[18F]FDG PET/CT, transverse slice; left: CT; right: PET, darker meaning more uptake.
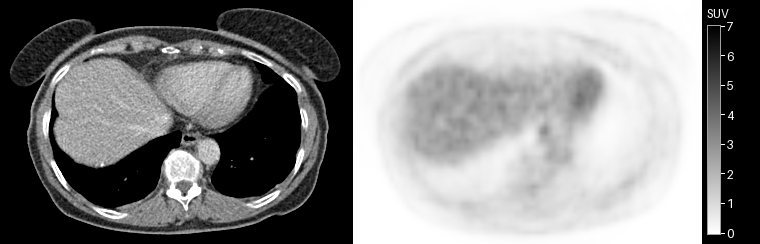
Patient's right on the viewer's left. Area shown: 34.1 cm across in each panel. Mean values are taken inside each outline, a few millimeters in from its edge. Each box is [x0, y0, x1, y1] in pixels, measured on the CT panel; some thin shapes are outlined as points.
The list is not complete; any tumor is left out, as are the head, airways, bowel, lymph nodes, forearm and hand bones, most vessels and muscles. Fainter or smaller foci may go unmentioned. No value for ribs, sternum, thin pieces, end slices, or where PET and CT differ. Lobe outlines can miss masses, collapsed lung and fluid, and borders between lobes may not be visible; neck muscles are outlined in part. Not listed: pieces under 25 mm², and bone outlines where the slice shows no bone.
Lower chest and upper abdomen.
On this slice:
- Liver: [54, 58, 165, 164]; SUVmean about 2.5
- Left lower lobe: [212, 81, 300, 197]; SUVmean about 0.5
- Right lower lobe: outline 52,109 56,110 51,122 54,143 77,164 95,169 116,164 161,136 179,132 179,143 163,156 156,184 150,192 114,208 97,205 66,180 55,160 49,134; SUVmean about 0.6
- Left upper lobe: [257, 62, 282, 86]
- Myocardium: [198, 65, 254, 126]; SUVmean about 2.3
- Left ventricle: [220, 72, 247, 106]; SUVmean about 3.2
- Right ventricle: [161, 61, 230, 111]; SUVmean about 2.0
- Aorta: [197, 139, 220, 164]; SUVmean about 1.9
- Inferior vena cava: [144, 115, 171, 138]; SUVmean about 2.0
- Left deep back muscles: [191, 196, 239, 218]; SUVmean about 0.9
- Right deep back muscles: [135, 199, 182, 221]; SUVmean about 1.0
- Vertebrae (parts of two levels): outline 174,152 190,155 197,162 197,169 195,162 189,160 188,157 185,159 185,163 182,161 180,164 174,163 176,168 172,164 170,174 180,175 182,178 172,181 166,171 168,168 166,161 and [189, 184, 199, 192] and [168, 185, 179, 192] and [168, 190, 200, 209]
- Right ribs: [52, 67, 68, 83] and [43, 113, 50, 135] and [52, 162, 68, 189] and [95, 209, 127, 218]
- Left ribs: [251, 55, 270, 64] and [285, 75, 300, 91] and [300, 110, 307, 128] and [294, 149, 302, 174] and [246, 192, 277, 206]